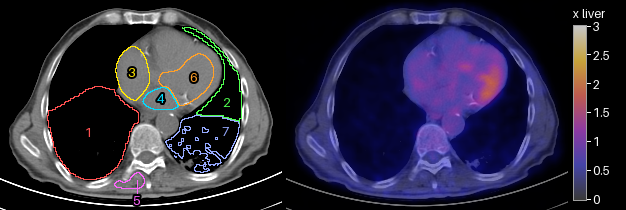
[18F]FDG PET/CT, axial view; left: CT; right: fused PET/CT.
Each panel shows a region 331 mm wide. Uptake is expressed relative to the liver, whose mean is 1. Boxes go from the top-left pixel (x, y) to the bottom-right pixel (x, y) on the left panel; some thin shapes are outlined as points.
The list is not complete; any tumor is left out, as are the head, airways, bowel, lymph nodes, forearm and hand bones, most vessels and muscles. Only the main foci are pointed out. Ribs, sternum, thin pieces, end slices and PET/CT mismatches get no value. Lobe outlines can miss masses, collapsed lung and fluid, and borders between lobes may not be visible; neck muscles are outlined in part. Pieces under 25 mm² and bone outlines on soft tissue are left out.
The slice passes through the chest.
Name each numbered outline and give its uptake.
1: right lower lobe, mean uptake 0.3 times the liver's
2: left upper lobe, mean uptake 0.2 times the liver's
3: right atrium, mean uptake 0.8 times the liver's
4: left atrium, mean uptake 0.8 times the liver's
5: right deep back muscles, mean uptake 0.4 times the liver's
6: left ventricle, mean uptake 1.1 times the liver's
7: left lower lobe, mean uptake 0.3 times the liver's
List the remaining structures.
Right middle lobe: (48, 24) to (150, 109); mean uptake 0.2 times the liver's
Myocardium: outline (195, 46) (203, 47) (214, 54) (221, 70) (220, 80) (216, 89) (202, 104) (190, 110) (182, 110) (180, 106) (197, 99) (210, 86) (214, 77) (214, 66) (205, 54) (197, 52) (176, 69) (163, 71) (163, 67) (183, 51)
Right ventricle: (140, 31) to (195, 67); mean uptake 0.7 times the liver's
Aorta: (156, 112) to (178, 135); mean uptake 0.8 times the liver's
Left deep back muscles: (152, 171) to (186, 188); mean uptake 0.4 times the liver's
Right scapula: (21, 136) to (39, 156)
Sternum: (125, 13) to (159, 23)
Vertebrae (parts of two levels): (130, 124) to (161, 156) and (123, 159) to (164, 179) and (146, 182) to (150, 187); mean uptake 0.8 times the liver's
Right ribs: (47, 56) to (60, 80) and (41, 97) to (47, 116) and (44, 131) to (52, 151) and (56, 163) to (71, 181) and (89, 178) to (110, 187)
Left ribs: (225, 51) to (238, 68) and (241, 79) to (247, 96) and (241, 106) to (247, 124) and (229, 137) to (242, 163) and (190, 174) to (214, 180)